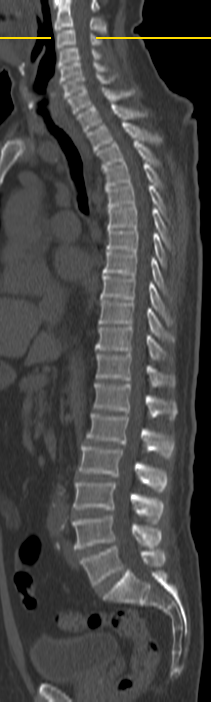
The yellow line on this side view shows where the following axial slice lies.
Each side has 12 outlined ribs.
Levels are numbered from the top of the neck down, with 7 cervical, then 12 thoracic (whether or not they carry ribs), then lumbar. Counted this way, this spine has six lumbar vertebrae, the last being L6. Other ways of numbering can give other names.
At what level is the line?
The line runs through the body of C3.
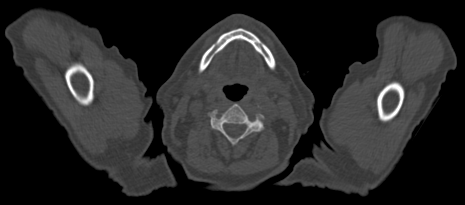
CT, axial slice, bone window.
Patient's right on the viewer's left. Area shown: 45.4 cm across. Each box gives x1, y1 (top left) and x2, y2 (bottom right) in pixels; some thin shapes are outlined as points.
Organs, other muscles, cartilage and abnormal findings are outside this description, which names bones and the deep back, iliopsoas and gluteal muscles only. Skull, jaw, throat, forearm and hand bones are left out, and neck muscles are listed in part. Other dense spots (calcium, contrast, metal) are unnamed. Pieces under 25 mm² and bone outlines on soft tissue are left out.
[{"structure": "C3 vertebra", "location": "x1=209 y1=104 x2=263 y2=143"}, {"structure": "left humerus", "location": "x1=376 y1=81 x2=403 y2=122"}, {"structure": "right humerus", "location": "x1=65 y1=63 x2=94 y2=106"}]